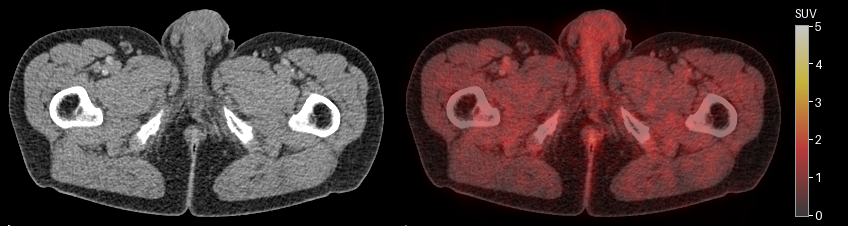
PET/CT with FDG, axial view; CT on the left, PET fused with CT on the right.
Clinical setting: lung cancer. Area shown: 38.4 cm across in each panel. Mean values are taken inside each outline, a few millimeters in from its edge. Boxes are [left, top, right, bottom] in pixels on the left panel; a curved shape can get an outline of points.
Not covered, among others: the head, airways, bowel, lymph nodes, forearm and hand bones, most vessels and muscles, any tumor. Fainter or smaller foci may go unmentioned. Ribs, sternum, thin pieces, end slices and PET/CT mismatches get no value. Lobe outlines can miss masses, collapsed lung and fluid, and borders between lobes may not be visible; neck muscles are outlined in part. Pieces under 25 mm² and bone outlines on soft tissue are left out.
Pelvic level.
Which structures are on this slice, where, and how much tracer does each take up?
Structures:
Left gluteus maximus: [218, 145, 334, 199]; SUVmean 0.8
Right gluteus maximus: [53, 142, 161, 195]; SUVmean 0.8
Left inferior pubic (ischiopubic) ramus and ischium: [224, 106, 252, 142]; SUVmean 0.8
Right inferior pubic (ischiopubic) ramus and ischium: [136, 111, 161, 142]
Left femur: [289, 93, 339, 136]; SUVmean 0.7
Right femur: [49, 86, 101, 127]; SUVmean 0.8